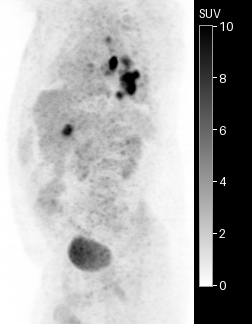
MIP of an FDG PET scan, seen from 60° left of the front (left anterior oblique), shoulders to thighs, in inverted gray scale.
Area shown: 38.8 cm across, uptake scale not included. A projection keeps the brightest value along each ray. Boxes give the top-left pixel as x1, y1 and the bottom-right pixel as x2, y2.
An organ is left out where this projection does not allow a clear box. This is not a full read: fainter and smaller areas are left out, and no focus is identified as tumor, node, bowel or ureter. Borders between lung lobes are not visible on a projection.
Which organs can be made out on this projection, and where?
From top to bottom:
- Heart: x1=53 y1=51 x2=111 y2=100; peak SUV 5.4 in this picture
- Liver: x1=23 y1=89 x2=111 y2=176; projected value about SUV 2.9
- Spleen: x1=108 y1=103 x2=152 y2=140; projected value about SUV 2.1
- Left kidney: x1=110 y1=125 x2=142 y2=181; peak SUV 5.3 in this picture
- Right kidney: x1=62 y1=134 x2=103 y2=182; peak SUV 4.6 in this picture
- Urinary bladder: x1=66 y1=235 x2=113 y2=273; peak SUV 8.6 in this picture
A focus of increased uptake lies in the chest, left of the midline, at x1=95 y1=52 x2=119 y2=79; peak over SUV 10, where the scale ends. An area of increased uptake lies in the chest, left of the midline, covering x1=113 y1=52 x2=145 y2=101; peak over SUV 10, where the scale ends. Focal uptake over the liver, at x1=59 y1=123 x2=74 y2=139: peak over SUV 10, where the scale ends. A focus of increased uptake lies over the aorta, at x1=103 y1=35 x2=113 y2=45; peak SUV 6.9 in this picture. Focal uptake in the chest, right of the midline, at x1=76 y1=63 x2=87 y2=73: peak SUV 4.0 in this picture.